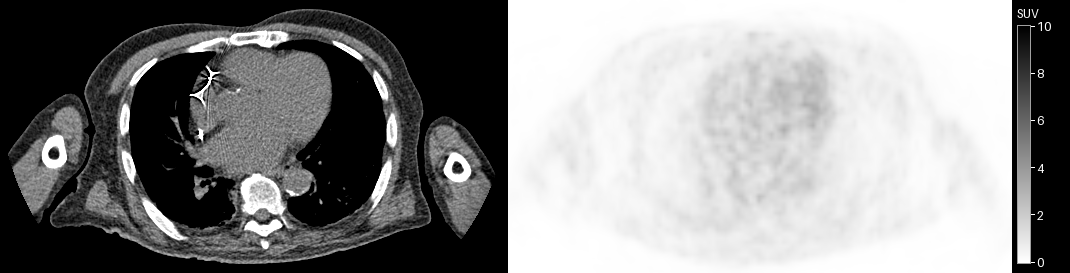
PET/CT with FDG, axial slice; CT on the left, PET in inverted gray scale on the right.
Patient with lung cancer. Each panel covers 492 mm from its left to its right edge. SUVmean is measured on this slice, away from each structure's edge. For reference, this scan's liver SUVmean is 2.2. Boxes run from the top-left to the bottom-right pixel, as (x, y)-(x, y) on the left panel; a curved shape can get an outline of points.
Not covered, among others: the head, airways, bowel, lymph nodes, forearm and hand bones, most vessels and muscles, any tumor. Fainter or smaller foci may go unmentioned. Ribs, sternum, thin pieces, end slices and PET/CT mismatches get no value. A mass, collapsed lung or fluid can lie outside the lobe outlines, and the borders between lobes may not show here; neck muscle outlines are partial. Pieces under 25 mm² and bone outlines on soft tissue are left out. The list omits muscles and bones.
Thoracic level.
Anatomy and uptake:
Left lower lobe: (288, 110)-(386, 226); SUVmean 0.6, well below the liver
Right lower lobe: (153, 176)-(233, 228) and (194, 167)-(212, 177); SUVmean 0.9, below the liver
Right middle lobe: (130, 61)-(207, 198); SUVmean 0.6, well below the liver
Left upper lobe: outline (296, 41) (330, 45) (356, 59) (372, 79) (381, 109) (367, 110) (357, 116) (333, 140) (310, 143) (333, 106) (333, 81) (327, 62) (318, 53) (279, 47) (285, 42); SUVmean 0.6, well below the liver
Right upper lobe: (146, 53)-(212, 75)
Myocardium: outline (296, 53) (313, 53) (321, 57) (330, 74) (330, 101) (326, 115) (302, 140) (291, 140) (288, 134) (304, 124) (316, 106) (314, 74) (304, 66) (293, 67) (282, 79) (272, 101) (268, 103) (259, 96) (259, 88) (277, 65); SUVmean 1.8, below the liver
Left atrium: (211, 116)-(286, 170); SUVmean 1.7, below the liver
Right atrium: (190, 85)-(215, 127); SUVmean 1.7, below the liver
Left ventricle: (257, 67)-(316, 133); SUVmean 2.3, similar to the liver
Right ventricle: (222, 48)-(281, 89); SUVmean 1.6, below the liver
Aorta: (214, 90)-(253, 120) and (282, 168)-(312, 195); SUVmean 1.8, below the liver